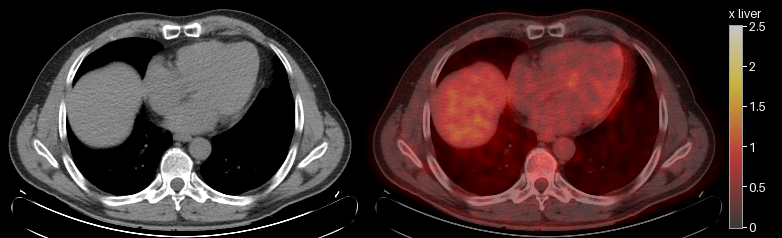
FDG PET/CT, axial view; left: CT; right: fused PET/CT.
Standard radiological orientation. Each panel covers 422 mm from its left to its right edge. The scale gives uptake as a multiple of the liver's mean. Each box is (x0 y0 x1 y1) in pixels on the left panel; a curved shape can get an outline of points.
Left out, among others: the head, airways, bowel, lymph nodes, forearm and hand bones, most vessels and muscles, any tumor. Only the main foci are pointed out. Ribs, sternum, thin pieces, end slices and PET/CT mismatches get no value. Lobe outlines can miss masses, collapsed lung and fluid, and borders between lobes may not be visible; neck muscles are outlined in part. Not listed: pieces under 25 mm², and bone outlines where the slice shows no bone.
Lower chest and upper abdomen.
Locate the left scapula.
Outline 323,143 326,144 326,148 320,156 312,159 303,166 299,166 312,151.
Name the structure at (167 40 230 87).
Right ventricle, mean uptake 0.5 times the liver's.
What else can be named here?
Left ventricle: (192 49 254 117); mean uptake 0.7 times the liver's
Liver: (68 62 142 147); here 0.9 times the whole liver's mean
Sternum: (164 24 199 39)
Vertebrae (parts of two levels): (148 149 205 202) and (173 196 183 205); mean uptake 0.8 times the liver's
Right scapula: outline 35,141 38,141 45,147 56,161 57,166 53,165 37,151 34,145
Aorta: (188 138 211 158); mean uptake 0.6 times the liver's
Right ribs: (66 50 87 83) and (59 103 65 138) and outline 66,157 70,159 81,175 85,189 70,174 64,162 64,158 and outline 158,175 161,178 160,185 146,198 114,205 106,203 107,198 126,197 139,193
Right lower lobe: (66 116 172 194); mean uptake 0.5 times the liver's
Right atrium: (142 63 185 115); mean uptake 0.6 times the liver's
Myocardium: outline 242,42 253,45 258,52 258,77 242,110 231,119 220,122 216,118 235,105 251,77 255,64 252,52 248,48 234,50 221,61 208,81 192,92 190,86 218,53; mean uptake 0.8 times the liver's
Left deep back muscles: (182 199 223 217); mean uptake 0.2 times the liver's
Left lower lobe: (201 108 295 194); mean uptake 0.3 times the liver's
Left atrium: (167 98 214 132); mean uptake 0.7 times the liver's
Left ribs: (272 46 291 73) and (295 99 302 130) and outline 293,148 295,153 288,171 271,189 275,182 276,174 and outline 193,173 212,190 224,195 247,198 247,203 233,204 209,198 202,189 192,183
Left upper lobe: (251 58 293 114)
Right middle lobe: (74 38 161 79); mean uptake 0.2 times the liver's
Right deep back muscles: (135 199 173 218); mean uptake 0.3 times the liver's